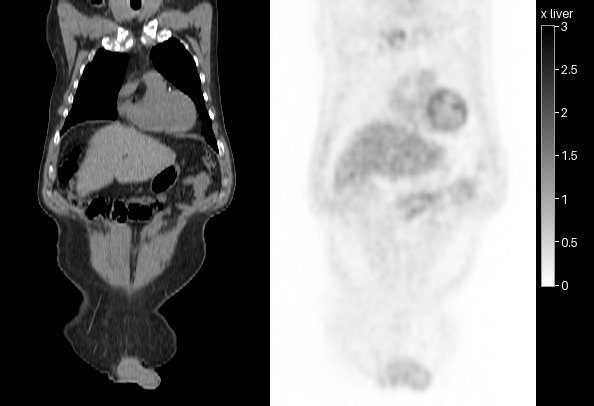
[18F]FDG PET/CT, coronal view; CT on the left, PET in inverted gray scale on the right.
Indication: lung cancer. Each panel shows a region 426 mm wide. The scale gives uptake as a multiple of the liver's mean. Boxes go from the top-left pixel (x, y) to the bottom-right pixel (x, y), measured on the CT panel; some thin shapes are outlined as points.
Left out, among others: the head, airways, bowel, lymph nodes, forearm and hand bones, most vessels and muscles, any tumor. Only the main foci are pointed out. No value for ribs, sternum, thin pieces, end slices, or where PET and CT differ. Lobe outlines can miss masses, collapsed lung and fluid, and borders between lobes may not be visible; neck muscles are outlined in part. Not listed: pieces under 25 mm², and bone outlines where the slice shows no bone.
The plane lies in the front part of the trunk.
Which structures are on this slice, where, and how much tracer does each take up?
Liver (75, 122) to (175, 196) and (155, 141) to (164, 149): mean uptake on this slice 0.9 times the whole liver's mean. Right middle lobe, (62, 87) to (118, 130), mean uptake 0.2 times the liver's. Left upper lobe outline (172, 37) (173, 41) (179, 41) (194, 62) (195, 71) (199, 78) (199, 90) (211, 122) (216, 149) (213, 149) (206, 140) (202, 130) (202, 119) (196, 108) (195, 100) (155, 68) (155, 62) (150, 55) (150, 50) (153, 47) (157, 47) (158, 44) (162, 44) (163, 41) (171, 41): mean uptake 0.2 times the liver's. The right upper lobe is at (78, 50) to (127, 90), mean uptake 0.2 times the liver's. Stomach (152, 162) to (179, 186): mean uptake 0.3 times the liver's. The left thyroid lobe is at (134, 9) to (144, 18). Right thyroid lobe at (128, 9) to (133, 18). Myocardium (158, 91) to (196, 133): mean uptake 1.2 times the liver's. The right atrium is at (117, 84) to (133, 118), mean uptake 0.6 times the liver's. Left ventricle, (166, 97) to (190, 127), mean uptake 0.8 times the liver's. Right ventricle, (131, 81) to (166, 133), mean uptake 0.7 times the liver's. Pulmonary artery, (144, 72) to (162, 83), mean uptake 0.7 times the liver's. Left clavicle (144, 22) to (156, 36): mean uptake 0.5 times the liver's. Right clavicle at (117, 28) to (127, 43). Sternum: (125, 37) to (132, 49) and (142, 37) to (145, 43). Right ribs at (89, 50) to (94, 58) and (80, 66) to (83, 74) and (74, 81) to (77, 86) and (69, 97) to (72, 102) and (64, 109) to (67, 118) and (54, 131) to (58, 143). Left ribs: (165, 31) to (170, 36) and (181, 41) to (187, 49) and (193, 56) to (198, 65) and (200, 75) to (203, 83) and (204, 94) to (206, 99) and (209, 112) to (213, 118) and (217, 141) to (222, 146).